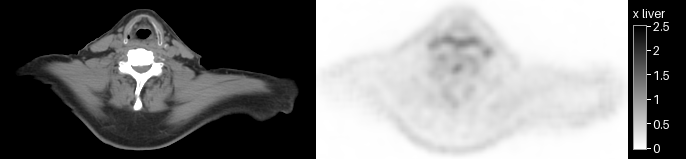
[18F]FDG PET/CT, transverse slice; left: CT; right: PET, darker meaning more uptake.
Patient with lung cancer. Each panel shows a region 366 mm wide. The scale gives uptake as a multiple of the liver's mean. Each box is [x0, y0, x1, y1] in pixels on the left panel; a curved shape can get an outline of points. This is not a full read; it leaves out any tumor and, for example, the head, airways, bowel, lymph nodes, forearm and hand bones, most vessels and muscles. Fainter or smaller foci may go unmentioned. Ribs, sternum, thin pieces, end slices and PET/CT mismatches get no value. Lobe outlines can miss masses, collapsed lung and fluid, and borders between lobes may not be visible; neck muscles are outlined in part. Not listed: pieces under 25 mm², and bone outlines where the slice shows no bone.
Middle of the neck.
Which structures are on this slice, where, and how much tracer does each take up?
The left deep back muscles (part) are at [144, 84, 166, 106], mean uptake 0.5 times the liver's. Right deep back muscles (part) [111, 79, 131, 101]: mean uptake 0.4 times the liver's. Cervical vertebrae (parts of three levels): [130, 49, 150, 60] and outline 129,52 139,61 152,55 152,62 148,64 129,65 138,74 147,72 154,63 162,63 160,72 151,75 142,84 138,96 135,93 137,80 119,68 121,61 126,63 129,60 and [134, 97, 141, 109].